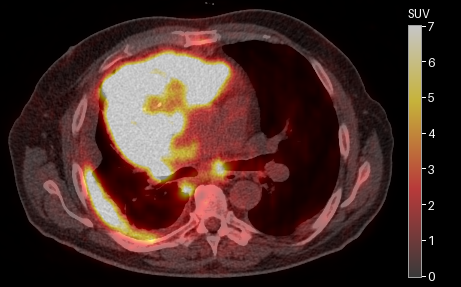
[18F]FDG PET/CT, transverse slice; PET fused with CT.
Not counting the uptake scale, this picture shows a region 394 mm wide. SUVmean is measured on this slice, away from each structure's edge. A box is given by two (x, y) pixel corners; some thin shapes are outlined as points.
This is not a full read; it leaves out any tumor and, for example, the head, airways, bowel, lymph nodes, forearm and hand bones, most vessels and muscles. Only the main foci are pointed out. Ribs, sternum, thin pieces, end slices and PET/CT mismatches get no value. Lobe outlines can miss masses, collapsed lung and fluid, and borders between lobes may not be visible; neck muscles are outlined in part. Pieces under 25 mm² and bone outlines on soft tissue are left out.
Thoracic level.
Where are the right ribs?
At (98, 46)-(130, 71) and (72, 99)-(85, 134) and (72, 165)-(87, 207) and outline (192, 213) (197, 219) (196, 224) (176, 245) (131, 250) (114, 238) (114, 234) (119, 234) (138, 242) (149, 242) (183, 227).
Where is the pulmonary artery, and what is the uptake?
At (194, 95)-(247, 156) and (272, 166)-(287, 179); SUVmean about 1.4.
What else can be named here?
Aorta: (183, 103)-(214, 136) and (229, 180)-(261, 210); SUVmean about 1.5
Right scapula: outline (49, 180) (57, 186) (66, 207) (77, 216) (88, 218) (92, 222) (92, 226) (84, 224) (65, 210) (59, 197) (44, 187) (44, 183)
Left ribs: (312, 62)-(331, 94) and (339, 125)-(348, 159) and outline (339, 189) (338, 204) (324, 227) (304, 244) (297, 244) (314, 233) (312, 225) (322, 215) (329, 200) and (227, 212)-(257, 238)
Left upper lobe: (223, 42)-(339, 170); SUVmean about 0.5
Right deep back muscles: (166, 239)-(210, 261); SUVmean about 0.9
Vertebrae (parts of two levels): (195, 186)-(225, 218) and (218, 217)-(247, 244) and (197, 222)-(207, 231) and (206, 234)-(224, 253) and (183, 237)-(191, 244)
Left lower lobe: (248, 168)-(336, 235); SUVmean about 0.5
Sternum: (182, 30)-(217, 46)
Left scapula: outline (365, 162) (369, 164) (367, 177) (358, 186) (353, 199) (348, 204) (341, 206) (352, 192) (359, 169)
Left deep back muscles: (218, 240)-(262, 261); SUVmean about 1.0
An area of increased uptake lies in the chest, right of the midline, next to the aorta, covering (96, 49)-(233, 184); peak over SUV 7, where the scale ends. An area of increased uptake lies in the chest, right of the midline, next to a right rib, covering (82, 163)-(162, 242); peak over SUV 7, where the scale ends. An area of increased uptake lies in the chest, near the midline, next to the spine, covering (176, 155)-(234, 201); peak over SUV 7, where the scale ends.